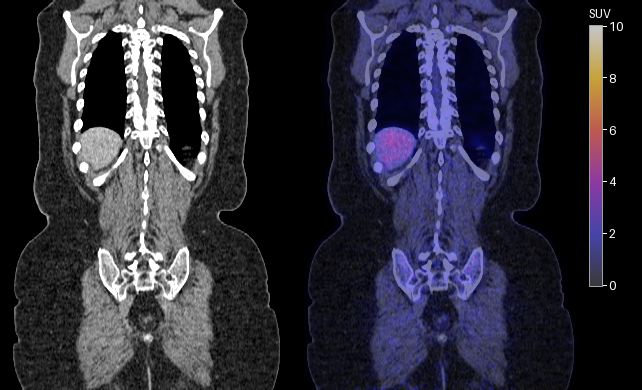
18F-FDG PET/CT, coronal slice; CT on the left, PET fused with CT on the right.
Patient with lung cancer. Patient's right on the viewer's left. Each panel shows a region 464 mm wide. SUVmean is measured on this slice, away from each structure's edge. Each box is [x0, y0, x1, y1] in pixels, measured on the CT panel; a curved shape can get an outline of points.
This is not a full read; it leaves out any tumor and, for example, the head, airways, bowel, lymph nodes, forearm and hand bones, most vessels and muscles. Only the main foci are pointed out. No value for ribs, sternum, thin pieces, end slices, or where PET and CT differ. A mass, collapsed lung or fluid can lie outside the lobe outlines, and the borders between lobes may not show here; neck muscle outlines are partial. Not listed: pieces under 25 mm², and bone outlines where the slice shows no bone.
The plane lies in the back part of the trunk.
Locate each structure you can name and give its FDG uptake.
On this slice:
Liver: [79, 126, 120, 170]; SUVmean 3.1
Left lower lobe: [161, 36, 200, 155]; SUVmean 0.6, well below the liver
Right lower lobe: [81, 39, 125, 136]; SUVmean 0.5, well below the liver
Right upper lobe: [98, 32, 120, 46]
Left deep back muscles: [147, 152, 188, 256] and [143, 2, 160, 27]; SUVmean 1.1
Right deep back muscles: [102, 150, 142, 258] and [121, 2, 138, 27]; SUVmean 1.0
Left gluteus maximus: [163, 262, 211, 381]; SUVmean 0.9
Right gluteus maximus: [79, 268, 130, 385]; SUVmean 1.0
Left ilium: [168, 246, 188, 295]; SUVmean 1.9
Right ilium: [97, 247, 118, 295]; SUVmean 1.8
Sacrum and coccyx: [115, 259, 172, 299] and [144, 334, 150, 340]; SUVmean 1.5
Left scapula: outline 215,9 221,9 221,16 208,34 205,43 205,55 210,66 208,85 206,83 208,64 203,55 204,39 202,36 196,35 190,28 195,32 208,30 214,18
Right scapula: outline 64,11 69,13 72,27 79,34 86,34 91,28 88,35 83,36 78,43 79,53 73,69 74,83 71,83 71,67 78,55 78,45 76,37 65,21
Vertebrae (parts of 17 levels): [139, 6, 141, 14] and [137, 19, 144, 27] and [123, 24, 149, 40] and [151, 24, 158, 33] and [128, 39, 139, 50] and [142, 39, 155, 51] and [131, 51, 138, 63] and [143, 51, 152, 63] and [133, 64, 136, 74] and [144, 64, 151, 76] and [147, 79, 151, 89] and [133, 82, 136, 89] and [148, 92, 153, 106] and [134, 94, 138, 110] and [146, 107, 155, 126] and [133, 109, 142, 128] and [131, 127, 158, 147] and [156, 144, 160, 149] and [143, 152, 148, 164] and [144, 171, 147, 181] and [142, 186, 147, 198] and [143, 201, 147, 213] and [142, 219, 144, 228] and [140, 232, 142, 241] and [139, 242, 157, 260] and [128, 251, 135, 258]; SUVmean 1.9
Right ribs: [114, 24, 122, 31] and [92, 34, 103, 42] and [122, 39, 127, 46] and [124, 51, 129, 59] and [83, 54, 90, 63] and [125, 64, 130, 72] and [79, 69, 85, 78] and [126, 79, 131, 87] and [78, 82, 83, 91] and [126, 94, 132, 102] and [77, 99, 82, 110] and [126, 109, 131, 117] and [74, 120, 80, 130] and [125, 127, 130, 136] and [72, 142, 78, 153] and [116, 148, 126, 164] and [79, 163, 86, 171] and [93, 176, 103, 185]
Left ribs: outline 161,26 166,26 167,28 174,30 175,32 184,34 188,39 188,42 183,38 180,38 179,36 173,35 172,33 165,33 164,31 161,31 and [156, 37, 161, 44] and [189, 51, 196, 59] and [153, 51, 160, 57] and [153, 64, 160, 72] and [194, 66, 200, 74] and [153, 77, 160, 85] and [196, 79, 202, 87] and [197, 92, 204, 102] and [154, 92, 161, 100] and [156, 107, 163, 117] and [200, 109, 204, 119] and [159, 126, 167, 134] and [201, 131, 207, 143] and outline 165,146 169,148 169,151 180,167 186,169 187,171 193,172 193,179 187,179 183,175 180,167 167,155 and [198, 152, 204, 162]